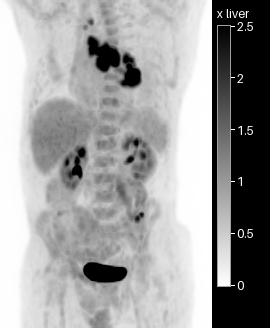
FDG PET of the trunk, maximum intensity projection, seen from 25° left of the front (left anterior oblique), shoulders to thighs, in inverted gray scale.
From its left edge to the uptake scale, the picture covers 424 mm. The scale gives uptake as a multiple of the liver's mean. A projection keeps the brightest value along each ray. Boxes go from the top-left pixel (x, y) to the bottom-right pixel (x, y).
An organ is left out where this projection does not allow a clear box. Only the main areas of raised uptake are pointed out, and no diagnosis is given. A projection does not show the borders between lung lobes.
Liver, (30, 97) to (116, 178), projected value about 1.1 x the liver's mean. Spleen, (125, 104) to (168, 153), projected value about 0.9 x the liver's mean. Left kidney (117, 132) to (158, 185): peak above 2.5 times the liver's mean, the top of the scale. Right kidney (56, 139) to (91, 193): peak above 2.5 times the liver's mean, the top of the scale. Urinary bladder (81, 262) to (128, 283): peak above 2.5 times the liver's mean, the top of the scale.
An area of increased uptake lies in the chest, left of the midline, covering (114, 52) to (142, 88); peak above 2.5 times the liver's mean, the top of the scale. An area of increased uptake lies in the chest, near the midline, covering (86, 34) to (121, 73); peak above 2.5 times the liver's mean, the top of the scale. A focus of increased uptake lies in the chest, near the midline, at (86, 19) to (94, 25); peak uptake 1.9 times the liver's mean.